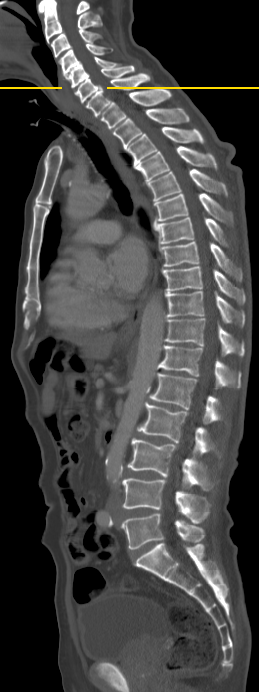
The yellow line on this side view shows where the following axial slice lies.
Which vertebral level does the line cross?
The line crosses the C6 vertebral body.
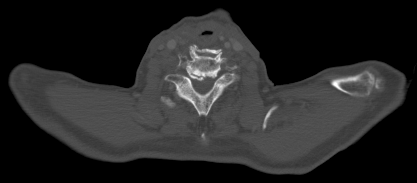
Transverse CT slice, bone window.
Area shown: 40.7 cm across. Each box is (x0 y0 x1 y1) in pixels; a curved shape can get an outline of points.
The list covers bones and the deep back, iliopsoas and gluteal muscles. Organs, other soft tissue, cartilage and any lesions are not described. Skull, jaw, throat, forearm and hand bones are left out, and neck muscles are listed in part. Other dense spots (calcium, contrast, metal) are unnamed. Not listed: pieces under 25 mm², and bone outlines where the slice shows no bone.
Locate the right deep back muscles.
At (167 105 194 133).
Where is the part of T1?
At (164 97 174 105).
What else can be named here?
Left deep back muscles: (210 103 234 133)
Left scapula: (373 77 383 92) and (264 111 272 126)
Part of C5: (193 45 212 52)
Left clavicle: (329 71 373 95)
Part of C7: outline 226,73 237,74 238,78 223,88 206,115 199,115 188,99 178,95 175,83 166,79 167,74 188,77 195,92 205,94 and (187 70 201 79)
C6 vertebra: (178 46 225 76) and (226 65 237 70)